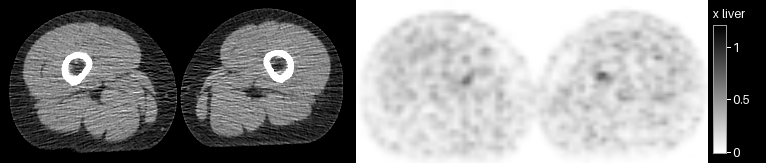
PET/CT with FDG, transverse slice; left: CT; right: PET, darker meaning more uptake.
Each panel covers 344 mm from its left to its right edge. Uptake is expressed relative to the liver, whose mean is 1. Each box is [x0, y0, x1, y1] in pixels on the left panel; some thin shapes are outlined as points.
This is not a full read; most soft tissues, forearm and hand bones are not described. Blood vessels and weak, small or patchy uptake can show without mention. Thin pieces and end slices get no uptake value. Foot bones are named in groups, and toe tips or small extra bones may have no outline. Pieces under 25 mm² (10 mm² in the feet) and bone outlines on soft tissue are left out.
Thighs.
Structures:
- Left femur: [263, 49, 293, 82]; mean uptake 0.2 times the liver's
- Right femur: [61, 51, 92, 85]; mean uptake 0.2 times the liver's